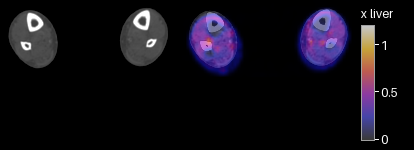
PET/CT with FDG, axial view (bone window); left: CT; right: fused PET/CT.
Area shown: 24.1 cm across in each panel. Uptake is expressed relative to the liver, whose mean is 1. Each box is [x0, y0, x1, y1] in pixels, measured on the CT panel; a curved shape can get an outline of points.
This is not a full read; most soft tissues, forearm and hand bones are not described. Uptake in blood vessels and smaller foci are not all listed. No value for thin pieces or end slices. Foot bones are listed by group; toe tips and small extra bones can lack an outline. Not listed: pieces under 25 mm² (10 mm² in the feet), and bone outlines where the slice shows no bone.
The slice passes through the lower legs.
[{"structure": "left fibula", "location": "[146, 38, 156, 47]"}, {"structure": "right fibula", "location": "[20, 41, 31, 50]"}, {"structure": "left tibia", "location": "[133, 9, 150, 30]", "uptake": "mean uptake 0.1 times the liver's"}, {"structure": "right tibia", "location": "[26, 12, 43, 32]", "uptake": "mean uptake 0.2 times the liver's"}]